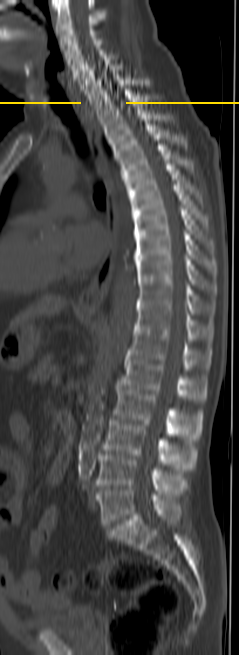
Sagittal CT along the spine; the yellow line, broken over the vertebra, marks the level of the next picture.
The slice is at T1.
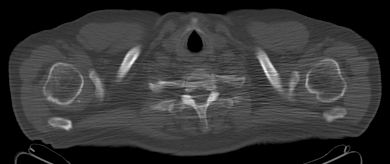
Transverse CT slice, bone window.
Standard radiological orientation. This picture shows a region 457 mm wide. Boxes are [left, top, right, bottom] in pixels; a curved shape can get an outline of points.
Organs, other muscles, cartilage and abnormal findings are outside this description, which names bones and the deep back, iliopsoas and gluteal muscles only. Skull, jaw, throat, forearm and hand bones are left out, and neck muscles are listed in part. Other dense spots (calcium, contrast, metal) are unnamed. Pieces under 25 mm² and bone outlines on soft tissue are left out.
[{"structure": "T1 vertebra", "location": "[185, 74, 218, 123]"}, {"structure": "part of T2", "location": "[169, 95, 191, 112] and [217, 99, 232, 107]"}, {"structure": "left 1st rib", "location": "[215, 75, 245, 86]"}, {"structure": "left 2nd rib", "location": "[231, 95, 242, 102]"}, {"structure": "right 1st rib", "location": "[148, 79, 181, 92]"}, {"structure": "right 2nd rib", "location": "[149, 99, 175, 109]"}, {"structure": "left clavicle", "location": "outline 260,51 265,54 287,91 296,98 294,101 286,99 271,83 258,57"}, {"structure": "right clavicle", "location": "[118, 47, 139, 78]"}, {"structure": "left humerus", "location": "[305, 58, 346, 102]"}, {"structure": "right humerus", "location": "[43, 62, 83, 105]"}, {"structure": "left scapula", "location": "[286, 72, 304, 98] and [324, 107, 345, 120]"}, {"structure": "right scapula", "location": "outline 91,71 99,78 105,89 104,99 99,101 93,98 86,102 76,102 75,100 81,94 91,96 96,90 90,77 and [49, 117, 71, 129]"}, {"structure": "left deep back muscles", "location": "[208, 104, 228, 128]"}, {"structure": "right deep back muscles", "location": "[172, 108, 196, 130]"}]